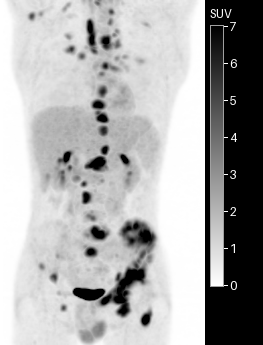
FDG PET maximum intensity projection (MIP), anterior view, from the shoulders to the upper thighs; darker means more uptake.
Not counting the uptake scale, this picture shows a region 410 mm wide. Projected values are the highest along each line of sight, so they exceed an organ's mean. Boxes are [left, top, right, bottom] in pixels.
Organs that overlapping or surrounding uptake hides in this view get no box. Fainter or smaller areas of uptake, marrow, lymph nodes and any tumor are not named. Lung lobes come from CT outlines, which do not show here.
The heart is at [70, 65, 137, 119], SUV up to 2.8 here. Liver [31, 105, 148, 194]: around SUV 2.0 as projected. The right kidney is at [45, 142, 87, 192], peak above the display maximum of SUV 7. Left kidney [105, 145, 143, 194]: peak above the display maximum of SUV 7. Bladder, [71, 278, 125, 306], peak above the display maximum of SUV 7.
A focus of increased uptake lies over the spine, at [83, 155, 106, 171]; peak above the display maximum of SUV 7. There is a focus of increased uptake over the left femur (peak above the display maximum of SUV 7), at [140, 311, 151, 326]. There is a focus of increased uptake over the spine (peak above the display maximum of SUV 7), at [89, 226, 107, 240]. An area of increased uptake lies over the left pelvic bone, covering [120, 220, 155, 248]; peak above the display maximum of SUV 7. Increased uptake over the left pelvic bone covers [115, 262, 145, 305] (peak above the display maximum of SUV 7). Focal uptake over the spine, at [95, 112, 109, 123]: peak above the display maximum of SUV 7.